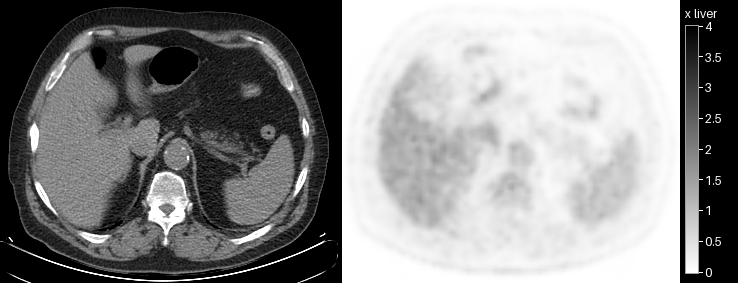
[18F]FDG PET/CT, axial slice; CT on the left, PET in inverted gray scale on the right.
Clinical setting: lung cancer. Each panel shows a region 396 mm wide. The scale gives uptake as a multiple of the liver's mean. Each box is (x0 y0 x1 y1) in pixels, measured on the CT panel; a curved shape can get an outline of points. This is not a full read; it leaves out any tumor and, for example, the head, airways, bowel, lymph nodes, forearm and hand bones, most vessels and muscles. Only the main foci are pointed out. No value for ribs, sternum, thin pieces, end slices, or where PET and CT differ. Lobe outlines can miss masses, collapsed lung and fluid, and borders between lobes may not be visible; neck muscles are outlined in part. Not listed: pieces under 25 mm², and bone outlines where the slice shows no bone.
Abdominal level.
| Structure | Location | Uptake |
|---|---|---|
| liver | (37 53 159 223) and (123 44 160 102) | mean uptake on this slice 1.1 times the whole liver's mean |
| spleen | (224 135 294 224) | mean uptake 0.8 times the liver's |
| stomach | (149 46 199 92) | mean uptake 0.2 times the liver's |
| aorta | (164 143 188 169) | mean uptake 0.8 times the liver's |
| inferior vena cava | (129 139 149 155) | mean uptake 0.7 times the liver's |
| portal and splenic vein | (209 142 232 151) and (122 116 131 128) and (239 163 245 169) | - |
| left deep back muscles | (171 226 220 257) | mean uptake 0.3 times the liver's |
| right deep back muscles | (108 225 160 256) | mean uptake 0.3 times the liver's |
| vertebrae (parts of two levels) | (147 172 187 215) and (149 215 182 234) | mean uptake 0.9 times the liver's |
| right ribs | (46 74 59 90) and (30 124 37 151) and (35 183 55 213) and (82 232 109 242) | - |
| left ribs | (288 84 292 90) and (303 119 308 136) and (294 168 306 194) and (231 225 270 244) | - |